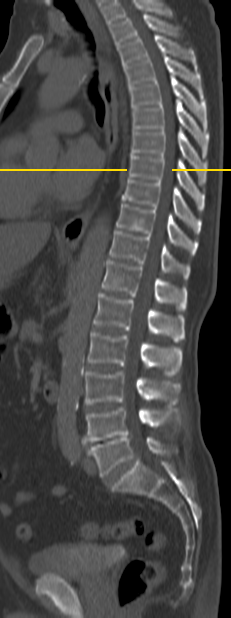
The yellow line on this side view shows where the following axial slice lies.
The line crosses the T8 vertebral body.
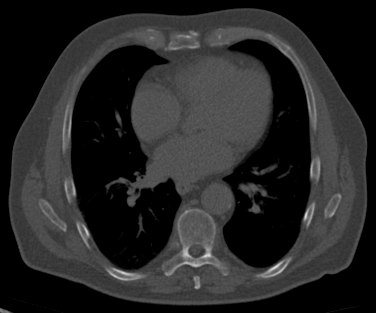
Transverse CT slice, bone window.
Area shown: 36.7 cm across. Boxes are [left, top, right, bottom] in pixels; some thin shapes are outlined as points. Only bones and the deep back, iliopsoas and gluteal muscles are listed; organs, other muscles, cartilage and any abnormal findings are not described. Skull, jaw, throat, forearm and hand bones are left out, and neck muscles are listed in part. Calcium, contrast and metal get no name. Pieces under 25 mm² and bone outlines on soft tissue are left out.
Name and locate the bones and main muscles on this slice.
Structures:
Part of T7: [194, 275, 199, 288]
T8 vertebra: [162, 209, 229, 275]
Left 5th rib: outline 289,47 303,67 312,90 315,131 310,121 304,81 294,62 285,54
Left 6th rib: [310, 158, 319, 183]
Left 7th rib: [304, 202, 313, 228]
Left 8th rib: [256, 258, 290, 277]
Right 5th rib: [62, 102, 72, 154]
Right 6th rib: [65, 179, 75, 203]
Right 7th rib: [77, 222, 90, 249]
Right 8th rib: [106, 269, 146, 280]
Sternum: [167, 32, 199, 50]
Left scapula: [325, 194, 340, 217]
Right scapula: outline 40,200 44,200 50,205 65,224 65,230 53,223 45,215 39,206
Left deep back muscles: [202, 267, 241, 289]
Right deep back muscles: [151, 267, 190, 288]